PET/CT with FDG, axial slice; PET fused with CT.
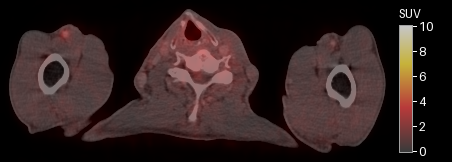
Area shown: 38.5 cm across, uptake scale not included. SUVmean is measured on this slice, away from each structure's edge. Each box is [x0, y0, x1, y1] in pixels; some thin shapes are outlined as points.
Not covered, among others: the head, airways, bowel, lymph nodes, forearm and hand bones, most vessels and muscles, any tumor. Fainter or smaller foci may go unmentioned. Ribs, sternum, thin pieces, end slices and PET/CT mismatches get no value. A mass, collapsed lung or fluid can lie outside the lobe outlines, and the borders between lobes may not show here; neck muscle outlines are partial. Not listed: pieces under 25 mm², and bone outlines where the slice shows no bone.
Lower neck.
Outlined structures:
- Left deep back muscles (part): [206, 103, 215, 115]
- Right deep back muscles (part): [165, 94, 185, 115]; SUVmean 0.7
- Left humerus: [327, 64, 355, 108]; SUVmean 0.3
- Right humerus: [38, 53, 68, 94]; SUVmean 0.3
- Cervical vertebrae (parts of two levels): [174, 50, 230, 72] and [168, 68, 190, 79] and [212, 71, 231, 78] and [212, 77, 231, 82] and [185, 79, 204, 95] and [189, 107, 196, 119]; SUVmean 1.6